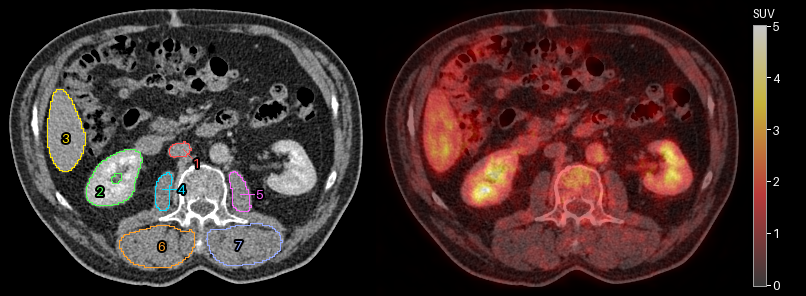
[18F]FDG PET/CT, axial slice; CT on the left, PET fused with CT on the right.
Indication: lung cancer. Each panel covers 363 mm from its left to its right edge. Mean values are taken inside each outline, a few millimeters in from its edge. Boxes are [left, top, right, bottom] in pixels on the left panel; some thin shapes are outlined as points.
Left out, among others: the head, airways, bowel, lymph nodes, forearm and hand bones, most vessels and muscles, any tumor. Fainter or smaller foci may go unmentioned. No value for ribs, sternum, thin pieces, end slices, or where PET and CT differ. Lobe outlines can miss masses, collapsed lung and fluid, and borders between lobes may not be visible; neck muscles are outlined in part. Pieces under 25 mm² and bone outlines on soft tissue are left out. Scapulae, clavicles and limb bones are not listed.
The slice passes through the abdomen.
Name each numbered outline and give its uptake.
1: inferior vena cava, SUVmean 1.1
2: right kidney, SUVmean 2.5
3: liver, SUVmean 2.2
4: right psoas, SUVmean 0.8
5: left psoas, SUVmean 1.0
6: right deep back muscles, SUVmean 0.6
7: left deep back muscles, SUVmean 0.8
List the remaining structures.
Left kidney: [267, 140, 315, 194]; SUVmean 2.5
Pancreas: [152, 117, 182, 139]; SUVmean 1.1
Aorta: [209, 143, 229, 162]; SUVmean 2.0
Vertebra: [159, 164, 246, 225]; SUVmean 1.9
Right ribs: [32, 118, 37, 134] and [56, 192, 69, 207]
Left ribs: [332, 100, 335, 113] and [327, 171, 335, 187]
On PET there is increased uptake at [104, 187, 113, 193] and [112, 172, 122, 178], in or next to the right kidney (highest among them: peak above SUV 5, the top of the scale).